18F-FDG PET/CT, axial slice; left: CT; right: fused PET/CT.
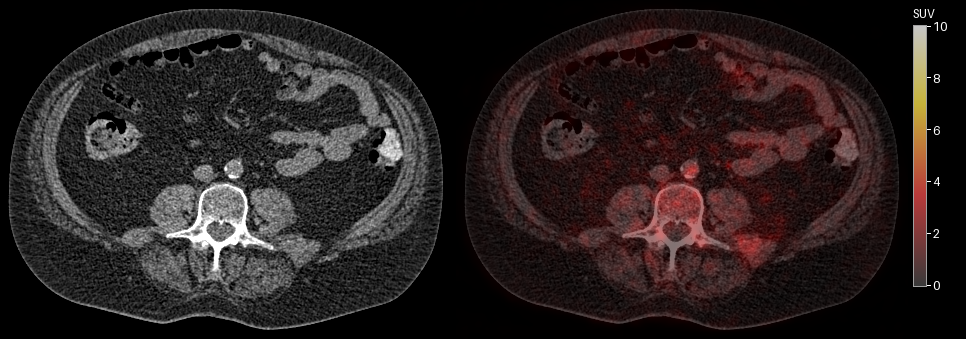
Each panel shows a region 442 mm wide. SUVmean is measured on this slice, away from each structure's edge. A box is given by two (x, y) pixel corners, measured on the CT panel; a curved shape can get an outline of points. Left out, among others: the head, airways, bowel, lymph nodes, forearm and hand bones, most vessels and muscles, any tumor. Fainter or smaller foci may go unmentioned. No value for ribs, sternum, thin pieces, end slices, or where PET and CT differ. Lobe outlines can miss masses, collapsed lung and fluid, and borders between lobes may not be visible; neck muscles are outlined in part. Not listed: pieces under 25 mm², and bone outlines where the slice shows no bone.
Abdominal level.
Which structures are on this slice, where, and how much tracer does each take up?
Aorta, (225, 159)-(242, 176), SUVmean 2.6. Inferior vena cava (194, 165)-(212, 179): SUVmean 1.2. The left deep back muscles are at (223, 251)-(289, 298), SUVmean 0.7. The right deep back muscles are at (143, 242)-(210, 292), SUVmean 0.8. Left psoas, (253, 190)-(292, 235), SUVmean 1.2. Right psoas (153, 185)-(193, 229): SUVmean 1.0. Vertebra, outline (223, 183) (239, 188) (246, 196) (244, 224) (247, 233) (272, 249) (255, 243) (243, 246) (241, 241) (227, 244) (219, 250) (218, 269) (214, 270) (214, 248) (209, 241) (200, 239) (193, 243) (187, 236) (167, 234) (192, 227) (199, 213) (203, 191), SUVmean 2.0.